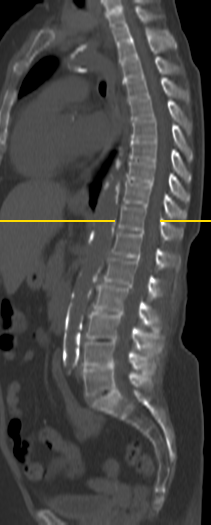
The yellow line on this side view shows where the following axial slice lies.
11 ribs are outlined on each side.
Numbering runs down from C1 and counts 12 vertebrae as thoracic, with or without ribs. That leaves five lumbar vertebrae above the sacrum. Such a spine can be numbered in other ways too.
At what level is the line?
Level: T11.
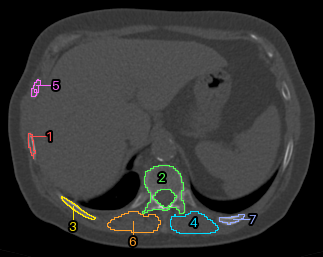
CT, axial slice, bone window.
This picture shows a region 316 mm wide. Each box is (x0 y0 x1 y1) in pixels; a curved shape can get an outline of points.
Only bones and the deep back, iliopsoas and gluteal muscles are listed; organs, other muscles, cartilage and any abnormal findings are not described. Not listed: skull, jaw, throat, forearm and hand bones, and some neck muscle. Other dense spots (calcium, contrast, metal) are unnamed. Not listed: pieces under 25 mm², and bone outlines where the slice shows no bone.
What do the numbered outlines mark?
1: right 9th rib
2: T11 vertebra
3: right 10th rib
4: left deep back muscles
5: right 8th rib
6: right deep back muscles
7: left 10th rib
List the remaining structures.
Left 8th rib: (282 82 289 98)
Left 9th rib: (284 139 292 169)
Left 11th rib: (184 190 193 203)
Right 11th rib: (133 191 147 206)